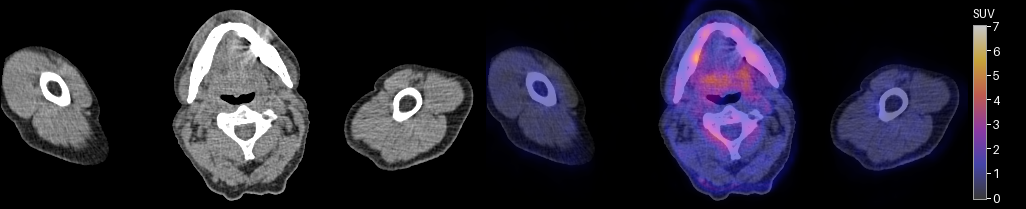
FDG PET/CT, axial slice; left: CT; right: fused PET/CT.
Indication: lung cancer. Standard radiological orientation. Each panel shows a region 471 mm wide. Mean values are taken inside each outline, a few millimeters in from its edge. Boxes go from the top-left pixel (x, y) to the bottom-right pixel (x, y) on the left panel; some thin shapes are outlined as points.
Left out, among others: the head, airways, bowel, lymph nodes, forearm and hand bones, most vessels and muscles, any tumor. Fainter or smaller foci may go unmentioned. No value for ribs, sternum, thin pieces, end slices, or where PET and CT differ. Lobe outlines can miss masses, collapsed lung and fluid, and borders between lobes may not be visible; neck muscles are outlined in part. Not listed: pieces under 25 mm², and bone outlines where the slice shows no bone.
Level of the upper cervical spine.
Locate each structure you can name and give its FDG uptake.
[{"structure": "left humerus", "location": "(393, 88) to (421, 121)", "uptake": "SUVmean 0.8"}, {"structure": "right humerus", "location": "(40, 72) to (70, 106)", "uptake": "SUVmean 1.1"}, {"structure": "cervical vertebra", "location": "outline (240, 106) (257, 112) (264, 120) (271, 119) (264, 113) (266, 111) (276, 115) (254, 140) (251, 146) (253, 158) (246, 158) (240, 143) (217, 122) (218, 114) (231, 114)", "uptake": "SUVmean 2.0"}]
Focal uptake at the level of the upper neck, over 4 cm in front of the spine, right of the midline, at (204, 44) to (218, 67): peak SUV 4.8 in this picture. An area of increased uptake lies at the level of the upper neck, near the midline, in front of the spine, covering (210, 48) to (276, 101); peak SUV 4.2 in this picture. A focus of increased uptake lies at the level of the upper neck, over 4 cm in front of the spine, at (214, 26) to (224, 42); peak SUV 3.5 in this picture. Focal uptake at the level of the upper neck, right of the midline, next to the spine, at (218, 126) to (240, 147): peak SUV 3.5 in this picture. A focus of increased uptake lies at the level of the upper neck, over 4 cm in front of the spine, near the midline, at (245, 29) to (255, 36); peak SUV 3.2 in this picture. At the edge of a vertebra, degenerative change or muscle can take up FDG; infection, inflammation or a tumor can look the same.